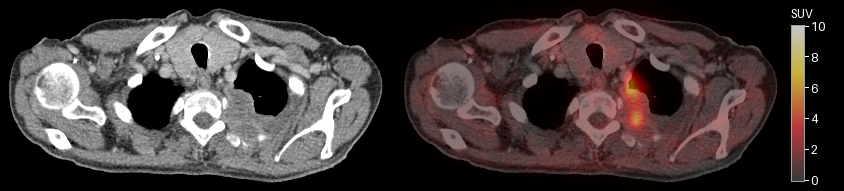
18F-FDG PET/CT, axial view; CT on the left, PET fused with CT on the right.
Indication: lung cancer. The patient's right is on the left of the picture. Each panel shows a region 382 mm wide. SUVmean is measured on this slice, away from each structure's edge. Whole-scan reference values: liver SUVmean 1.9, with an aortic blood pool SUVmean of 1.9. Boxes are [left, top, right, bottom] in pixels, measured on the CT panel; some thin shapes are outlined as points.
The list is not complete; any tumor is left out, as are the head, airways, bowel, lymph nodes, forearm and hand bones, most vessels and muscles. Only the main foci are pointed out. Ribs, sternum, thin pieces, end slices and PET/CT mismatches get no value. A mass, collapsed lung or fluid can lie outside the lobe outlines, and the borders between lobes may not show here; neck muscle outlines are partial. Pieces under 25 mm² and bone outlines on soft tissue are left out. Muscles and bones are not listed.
Level of the thoracic inlet.
On this slice:
- Upper lobe of the left lung: [239, 61, 286, 114]; mean SUV 0.2, well below the liver
- Upper lobe of the right lung: [130, 75, 178, 126]; mean SUV 0.1, well below the liver
- Left lobe of the thyroid: [200, 32, 223, 71]; mean SUV 1.3, below the liver
- Right lobe of the thyroid: [171, 29, 199, 61]; mean SUV 1.0, below the liver
An area of increased uptake lies in the chest, left of the midline, next to the upper lobe of the left lung, covering [227, 71, 250, 129]; SUV up to 6.5 here.